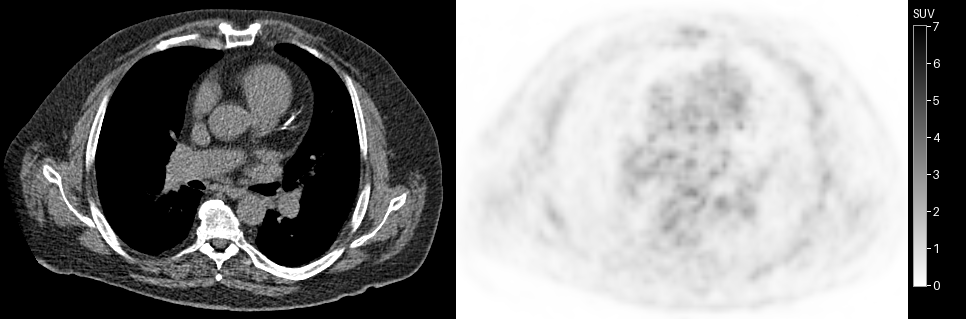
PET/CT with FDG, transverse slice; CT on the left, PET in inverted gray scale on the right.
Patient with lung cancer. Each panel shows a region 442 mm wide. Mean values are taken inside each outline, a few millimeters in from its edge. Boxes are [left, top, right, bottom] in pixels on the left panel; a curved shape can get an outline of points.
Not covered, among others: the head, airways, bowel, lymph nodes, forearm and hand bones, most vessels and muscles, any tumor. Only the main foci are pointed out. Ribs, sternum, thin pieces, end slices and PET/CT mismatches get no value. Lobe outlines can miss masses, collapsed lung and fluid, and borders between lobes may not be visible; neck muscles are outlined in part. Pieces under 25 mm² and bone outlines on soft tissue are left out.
The slice passes through the chest.
The left lower lobe is at [257, 201, 351, 266], SUVmean about 0.6. Right lower lobe [98, 174, 202, 253]: SUVmean about 0.5. Right middle lobe: [114, 87, 188, 173]. Left upper lobe, [275, 45, 359, 206], SUVmean about 0.6. The right upper lobe is at outline 184,47 220,51 222,55 201,70 190,86 157,104 156,127 151,135 133,126 116,130 113,153 131,171 130,175 97,178 98,139 107,107 118,85 129,70 146,57 and [147, 151, 168, 176], SUVmean about 0.4. Right atrium [191, 82, 216, 118]: SUVmean about 1.5. Right ventricle, [235, 64, 293, 118], SUVmean about 1.6. The aorta is at [208, 104, 250, 138] and [237, 194, 267, 224], SUVmean about 1.6. The pulmonary artery is at [177, 151, 237, 178] and [283, 196, 297, 213] and [261, 116, 276, 126], SUVmean about 1.7. The left deep back muscles are at [224, 259, 263, 281], SUVmean about 0.8. Right deep back muscles, [172, 256, 213, 278], SUVmean about 0.8. Left scapula: outline 403,194 405,195 403,204 389,212 375,233 359,245 350,247 352,242 371,233 383,220 390,202. The right scapula is at outline 45,166 50,167 59,175 64,196 69,204 79,214 89,218 94,226 84,222 70,209 59,186 44,175. The sternum is at [223, 25, 256, 48]. The vertebrae (parts of two levels) are at [200, 205, 237, 240] and [203, 244, 211, 249] and [226, 244, 237, 250] and [200, 247, 237, 267], SUVmean about 1.8. Right ribs: outline 104,99 105,106 97,134 96,150 87,169 87,144 95,117 and outline 92,205 113,231 126,257 115,250 103,237 92,213 and [185, 232, 203, 251]. Left ribs at outline 348,79 356,93 360,115 364,122 367,147 365,158 361,152 354,104 346,81 and [352, 188, 368, 230] and outline 240,233 247,244 284,268 305,267 328,254 340,252 328,266 308,277 281,277 254,263 236,242.